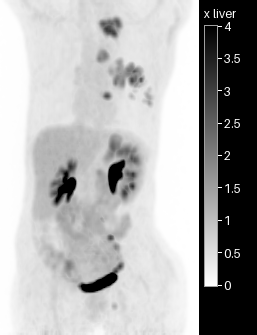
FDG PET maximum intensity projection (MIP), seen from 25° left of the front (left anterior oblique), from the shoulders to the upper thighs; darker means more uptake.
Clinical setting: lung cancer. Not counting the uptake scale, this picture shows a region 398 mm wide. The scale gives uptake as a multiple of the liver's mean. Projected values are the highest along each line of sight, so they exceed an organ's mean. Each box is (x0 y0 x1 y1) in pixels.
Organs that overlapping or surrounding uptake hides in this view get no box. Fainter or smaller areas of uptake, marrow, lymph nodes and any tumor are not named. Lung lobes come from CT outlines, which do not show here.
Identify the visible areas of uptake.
Organs that stand out:
Liver: (30 122 120 228); projected value about 1.0 x the liver's mean
Left kidney: (107 142 143 205); peak over 4 x liver, where the scale ends
Right kidney: (43 157 79 213); peak over 4 x liver, where the scale ends
Urinary bladder: (76 262 123 293); peak over 4 x liver, where the scale ends
There is a focus of increased uptake in the chest, near the midline (peak uptake 3.1 times the liver's mean), at (99 17 122 38). Increased uptake in the left lung field, in or next to the left upper lobe covers (112 59 144 88) (peak uptake 2.9 times the liver's mean). A focus of increased uptake lies over the spine, at (103 92 110 98); peak uptake 2.8 times the liver's mean. There is a focus of increased uptake over the spleen (peak uptake 2.4 times the liver's mean), at (111 145 118 152). A focus of increased uptake lies in the chest, left of the midline, at (96 49 109 63); peak uptake 2.0 times the liver's mean.
Further areas of uptake project over the abdomen or pelvis at (107 234 113 240); peak uptake 2.9 times the liver's mean.